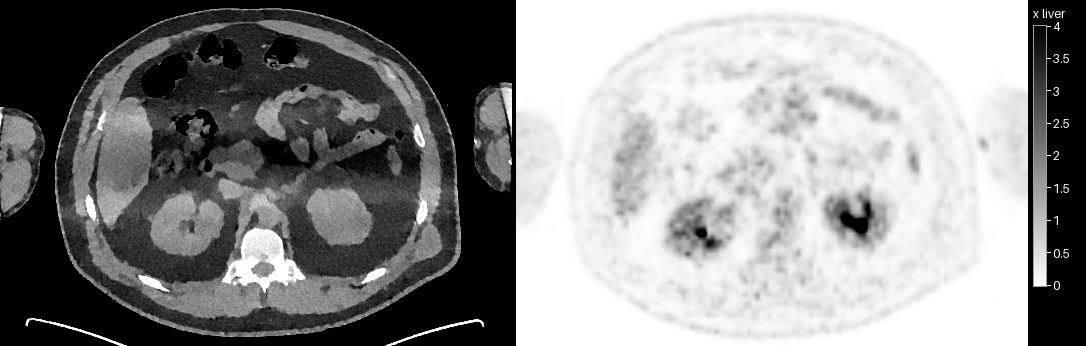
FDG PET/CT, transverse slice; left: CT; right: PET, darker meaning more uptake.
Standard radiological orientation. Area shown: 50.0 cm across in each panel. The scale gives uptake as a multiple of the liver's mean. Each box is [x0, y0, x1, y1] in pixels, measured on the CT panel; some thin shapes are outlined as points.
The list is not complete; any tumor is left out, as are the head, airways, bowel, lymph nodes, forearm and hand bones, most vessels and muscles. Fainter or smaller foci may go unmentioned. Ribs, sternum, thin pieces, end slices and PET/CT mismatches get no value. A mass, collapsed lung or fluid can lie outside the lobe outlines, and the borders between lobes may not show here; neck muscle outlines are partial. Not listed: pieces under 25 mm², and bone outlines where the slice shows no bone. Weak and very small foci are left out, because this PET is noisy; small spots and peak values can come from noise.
The slice passes through the abdomen.
Structures:
Left adrenal: [284, 174, 304, 192]
Left kidney: [307, 187, 372, 244]; about 2.6 x liver
Right kidney: [150, 193, 221, 253]; about 1.8 x liver
Liver: [96, 99, 149, 224]; here 1.0 times the whole liver's mean
Pancreas: [216, 139, 257, 178]; about 0.8 x liver
Aorta: [258, 202, 281, 224]; about 1.4 x liver
IVC: [218, 179, 243, 198]; about 1.1 x liver
Left paraspinal muscles: [269, 283, 350, 311]; about 0.4 x liver
Right paraspinal muscles: [180, 286, 259, 313]; about 0.4 x liver
Vertebra: [241, 228, 287, 293]; about 0.9 x liver
Right ribs: [97, 123, 102, 130] and [87, 197, 96, 221] and [222, 261, 239, 282] and [140, 277, 170, 291]
Left ribs: [414, 126, 424, 147] and [417, 202, 427, 224] and [287, 261, 304, 279] and [361, 269, 384, 284]
Increased uptake in or close to the left kidney lies at [314, 196, 358, 240]; peak above the display maximum of 4 x liver. On PET there is increased uptake at [157, 215, 205, 249], [173, 208, 177, 213] and [180, 202, 185, 206], in or next to the right kidney (highest among them: peak above the display maximum of 4 x liver).